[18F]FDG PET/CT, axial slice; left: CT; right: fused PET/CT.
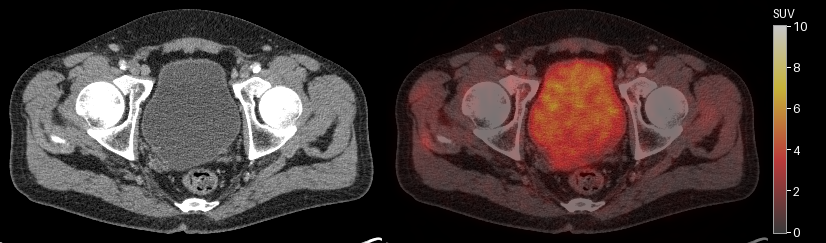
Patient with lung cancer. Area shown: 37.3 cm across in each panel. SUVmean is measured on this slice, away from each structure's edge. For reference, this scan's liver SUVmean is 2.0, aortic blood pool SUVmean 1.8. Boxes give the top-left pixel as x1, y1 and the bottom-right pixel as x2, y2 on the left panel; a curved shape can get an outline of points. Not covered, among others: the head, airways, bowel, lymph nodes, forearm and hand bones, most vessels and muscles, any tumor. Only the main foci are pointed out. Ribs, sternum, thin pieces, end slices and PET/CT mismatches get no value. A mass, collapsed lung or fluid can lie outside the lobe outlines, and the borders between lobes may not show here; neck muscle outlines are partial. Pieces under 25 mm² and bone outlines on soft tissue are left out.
Pelvic level.
[{"structure": "urinary bladder", "location": "x1=143 y1=59 x2=238 y2=156", "uptake": "peak SUV 6.3 in this picture"}, {"structure": "left external iliac or femoral artery", "location": "x1=250 y1=63 x2=260 y2=72"}, {"structure": "right external iliac or femoral artery", "location": "x1=119 y1=59 x2=126 y2=68"}, {"structure": "left external iliac or femoral vein", "location": "x1=239 y1=66 x2=250 y2=78"}, {"structure": "right external iliac or femoral vein", "location": "x1=128 y1=63 x2=138 y2=74"}, {"structure": "left gluteus maximus", "location": "outline 347,152 354,153 355,169 351,179 343,185 304,186 282,192 243,211 219,211 242,187 295,167 329,163", "uptake": "SUVmean 0.6"}, {"structure": "right gluteus maximus", "location": "outline 31,150 40,150 71,169 146,190 166,204 167,212 164,215 144,214 77,189 44,185 31,172 28,160", "uptake": "SUVmean 0.6"}, {"structure": "left gluteus medius", "location": "x1=312 y1=96 x2=349 y2=158", "uptake": "SUVmean 1.0"}, {"structure": "right gluteus medius", "location": "x1=27 y1=101 x2=58 y2=149", "uptake": "SUVmean 1.4"}, {"structure": "left gluteus minimus", "location": "x1=295 y1=86 x2=327 y2=146", "uptake": "SUVmean 1.6"}, {"structure": "right gluteus minimus", "location": "outline 51,119 55,119 68,135 81,136 86,139 86,143 84,145 54,134 50,126"}, {"structure": "left iliopsoas", "location": "x1=262 y1=56 x2=298 y2=82", "uptake": "SUVmean 0.8"}, {"structure": "right iliopsoas", "location": "x1=81 y1=55 x2=114 y2=77", "uptake": "SUVmean 0.8"}, {"structure": "left hip bone around the acetabulum", "location": "x1=233 y1=76 x2=295 y2=158", "uptake": "SUVmean 0.8"}, {"structure": "right hip bone around the acetabulum", "location": "x1=90 y1=75 x2=152 y2=158", "uptake": "SUVmean 1.1"}, {"structure": "coccyx or lowest sacrum", "location": "x1=179 y1=198 x2=218 y2=211"}, {"structure": "left femur", "location": "x1=259 y1=85 x2=302 y2=128", "uptake": "SUVmean 0.5"}, {"structure": "right femur", "location": "x1=75 y1=81 x2=123 y2=128 and x1=51 y1=135 x2=65 y2=143", "uptake": "SUVmean 0.5"}]
On PET there is increased uptake at x1=148 y1=63 x2=233 y2=142 and x1=183 y1=149 x2=189 y2=154, in or next to the urinary bladder (brightest of these: peak SUV 6.3 in this picture).